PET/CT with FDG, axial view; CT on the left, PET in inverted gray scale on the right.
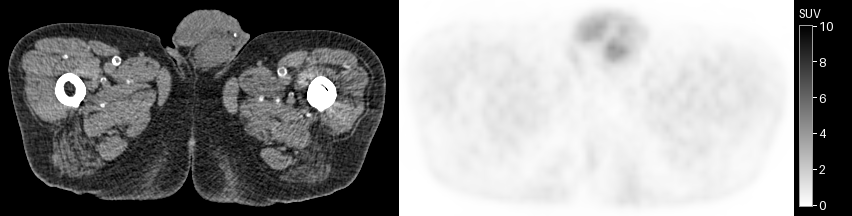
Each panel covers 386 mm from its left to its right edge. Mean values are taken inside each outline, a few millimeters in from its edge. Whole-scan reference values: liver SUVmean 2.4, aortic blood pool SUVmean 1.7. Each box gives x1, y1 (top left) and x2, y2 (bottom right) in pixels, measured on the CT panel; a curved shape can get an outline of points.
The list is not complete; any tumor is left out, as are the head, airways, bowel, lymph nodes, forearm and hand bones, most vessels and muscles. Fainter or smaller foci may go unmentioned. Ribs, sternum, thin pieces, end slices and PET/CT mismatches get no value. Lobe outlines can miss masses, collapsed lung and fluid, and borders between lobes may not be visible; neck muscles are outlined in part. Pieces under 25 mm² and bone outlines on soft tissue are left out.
Upper thighs.
| Structure | Location | Uptake |
|---|---|---|
| left gluteus maximus | x1=298 y1=169 x2=316 y2=177 | - |
| right gluteus maximus | x1=67 y1=147 x2=71 y2=153 | - |
| left femur | x1=307 y1=76 x2=336 y2=110 | mean SUV 1.0 |
| right femur | x1=55 y1=72 x2=85 y2=106 | mean SUV 0.6 |